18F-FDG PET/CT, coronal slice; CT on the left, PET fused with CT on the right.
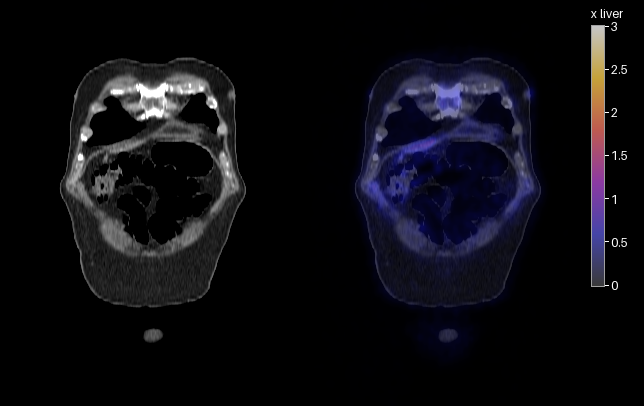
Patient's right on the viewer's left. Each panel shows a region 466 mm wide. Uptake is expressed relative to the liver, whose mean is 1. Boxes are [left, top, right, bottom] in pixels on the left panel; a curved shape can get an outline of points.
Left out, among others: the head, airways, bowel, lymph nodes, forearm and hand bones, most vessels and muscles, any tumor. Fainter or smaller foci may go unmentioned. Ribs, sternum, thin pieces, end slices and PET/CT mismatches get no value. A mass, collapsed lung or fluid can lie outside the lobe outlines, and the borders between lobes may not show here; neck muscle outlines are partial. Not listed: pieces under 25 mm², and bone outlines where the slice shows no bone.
The plane lies in the front part of the trunk.
| Structure | Location | Uptake |
|---|---|---|
| liver | [111, 144, 139, 152] | - |
| right middle lobe | [89, 103, 140, 143] | mean uptake 0.1 times the liver's |
| left upper lobe | [184, 97, 217, 130] | mean uptake 0.1 times the liver's |
| right upper lobe | [108, 100, 116, 102] | - |
| stomach | [151, 144, 212, 174] | mean uptake 0.2 times the liver's |
| sternum | [139, 84, 165, 118] | - |